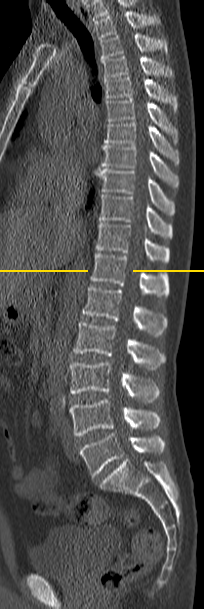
The yellow line on this side view shows where the following axial slice lies.
The slice is at T12.
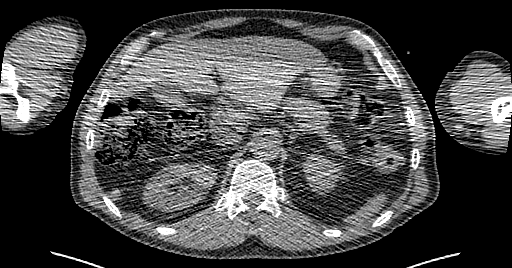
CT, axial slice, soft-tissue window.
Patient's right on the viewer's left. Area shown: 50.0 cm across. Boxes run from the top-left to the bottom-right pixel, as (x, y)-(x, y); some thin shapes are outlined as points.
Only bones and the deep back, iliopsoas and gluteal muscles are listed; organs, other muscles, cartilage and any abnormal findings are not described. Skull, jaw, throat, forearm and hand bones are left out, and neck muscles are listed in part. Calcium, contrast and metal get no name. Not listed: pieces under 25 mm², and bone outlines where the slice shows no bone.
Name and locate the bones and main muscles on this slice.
| Structure | Location |
|---|---|
| T12 vertebra | (228, 160)-(280, 217) |
| left 7th rib | (383, 67)-(399, 86) |
| left 8th rib | (408, 107)-(414, 123) |
| left 9th rib | (412, 149)-(419, 168) |
| left 10th rib | (374, 211)-(391, 225) |
| left 11th rib | (324, 231)-(339, 236) |
| left 12th rib | (276, 189)-(284, 199) |
| right 8th rib | (98, 91)-(108, 105) |
| right 9th rib | (86, 131)-(93, 148) |
| right 10th rib | (104, 197)-(120, 216) |
| right 11th rib | (158, 228)-(174, 233) |
| right 12th rib | (216, 195)-(226, 209) |
| left humerus | (491, 96)-(511, 123) |
| right humerus | (0, 63)-(29, 121) |
| left deep back muscles | (258, 215)-(322, 247) |
| right deep back muscles | (181, 215)-(248, 243) |